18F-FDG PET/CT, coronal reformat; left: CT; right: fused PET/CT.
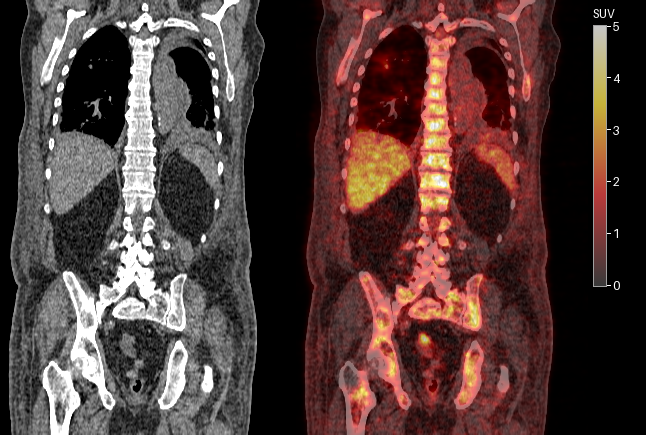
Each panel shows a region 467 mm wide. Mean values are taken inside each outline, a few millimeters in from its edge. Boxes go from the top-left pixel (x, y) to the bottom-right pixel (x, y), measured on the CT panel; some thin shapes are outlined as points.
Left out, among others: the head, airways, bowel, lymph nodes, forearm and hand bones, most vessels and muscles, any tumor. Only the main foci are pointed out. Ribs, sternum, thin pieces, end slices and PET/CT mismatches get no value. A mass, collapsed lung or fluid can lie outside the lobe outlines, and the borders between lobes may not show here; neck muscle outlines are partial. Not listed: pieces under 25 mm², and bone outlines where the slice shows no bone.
The plane lies in the back part of the trunk.
Anatomy and uptake:
- Liver: (49, 135) to (113, 213); SUVmean about 2.9
- Left lower lobe: (176, 54) to (214, 128); SUVmean about 0.6
- Right lower lobe: (59, 67) to (128, 147); SUVmean about 0.6
- Left upper lobe: (169, 47) to (198, 65) and (193, 39) to (204, 53)
- Right upper lobe: (69, 26) to (129, 76); SUVmean about 0.5
- Spleen: (179, 144) to (217, 185); SUVmean about 2.2
- Aorta: (152, 62) to (176, 134); SUVmean about 1.3
- Left deep back muscles: (149, 0) to (165, 18) and (154, 249) to (167, 269); SUVmean about 0.7
- Right deep back muscles: (121, 0) to (140, 20); SUVmean about 0.9
- Left gluteus maximus: (210, 307) to (229, 380); SUVmean about 0.5
- Left gluteus medius: (183, 279) to (207, 342); SUVmean about 0.6
- Right gluteus medius: (35, 277) to (67, 366); SUVmean about 0.5
- Right gluteus minimus: outline (71, 321) (75, 322) (75, 338) (73, 339) (72, 348) (67, 355) (53, 361) (55, 356) (62, 350) (68, 333) (69, 322); SUVmean about 0.7
- Right psoas: (115, 206) to (120, 220)
- Left hip bone: (158, 341) to (186, 408); SUVmean about 2.3
- Left ilium: (166, 274) to (185, 329); SUVmean about 2.6
- Right ilium, acetabulum and ischium: outline (65, 270) (72, 272) (82, 290) (92, 298) (97, 321) (93, 338) (99, 352) (101, 368) (103, 369) (103, 385) (114, 401) (110, 410) (102, 404) (98, 386) (84, 376) (81, 364) (78, 365) (76, 363) (71, 353) (76, 340) (77, 319) (76, 307) (69, 295) (62, 275); SUVmean about 2.1
- Sacrum: (112, 289) to (169, 323) and (96, 285) to (124, 320); SUVmean about 2.3
- Left femur: (201, 366) to (212, 393)
- Right femur: (43, 356) to (86, 434); SUVmean about 1.4
- Left scapula: outline (224, 0) (238, 0) (237, 3) (226, 7) (219, 22) (226, 63) (232, 75) (233, 95) (231, 100) (226, 95) (227, 69) (219, 30) (214, 21) (207, 20) (199, 14) (199, 11) (209, 15) (215, 13) (223, 5); SUVmean about 1.7
- Right scapula: outline (68, 9) (77, 9) (78, 11) (79, 9) (84, 11) (85, 9) (86, 11) (87, 9) (87, 12) (68, 24) (62, 46) (51, 69) (50, 78) (48, 81) (41, 83) (42, 69) (54, 39) (55, 37) (60, 39) (65, 31); SUVmean about 1.6
- Vertebrae (parts of 17 levels): (142, 4) to (147, 10) and (137, 13) to (150, 23) and (148, 19) to (162, 31) and (129, 22) to (140, 31) and (133, 39) to (152, 55) and (131, 56) to (151, 72) and (130, 71) to (150, 87) and (128, 84) to (148, 100) and (125, 101) to (150, 115) and (125, 116) to (152, 132) and (125, 133) to (154, 149) and (123, 152) to (154, 170) and (123, 172) to (154, 192) and (123, 193) to (153, 213) and (123, 217) to (132, 230) and (142, 217) to (154, 230) and (119, 232) to (148, 265) and (145, 232) to (151, 245) and (130, 236) to (133, 243) and (142, 238) to (144, 243) and (109, 240) to (115, 248) and (163, 240) to (168, 248) and (121, 251) to (124, 261) and (149, 253) to (152, 260) and (123, 261) to (150, 280) and outline (119, 266) (123, 279) (130, 279) (136, 276) (138, 279) (150, 284) (144, 290) (141, 290) (137, 283) (132, 280) (123, 288) (119, 284) (121, 277) (116, 275) (116, 270) and (151, 270) to (153, 276); SUVmean about 3.2
- Right ribs: (116, 22) to (125, 27) and (83, 28) to (96, 38) and (129, 36) to (133, 44) and (69, 49) to (75, 57) and (62, 66) to (67, 74) and (57, 82) to (62, 91) and (55, 97) to (59, 106) and (53, 114) to (56, 125) and (49, 139) to (53, 149) and (45, 169) to (49, 177) and (45, 202) to (48, 211)
- Left ribs: (163, 19) to (197, 31) and (152, 36) to (158, 46) and (203, 37) to (209, 46) and (208, 52) to (214, 59) and (212, 69) to (217, 80) and (212, 86) to (217, 96) and (215, 107) to (218, 119) and (216, 131) to (220, 143) and (218, 161) to (222, 173) and (215, 199) to (218, 207) and (201, 234) to (205, 241)